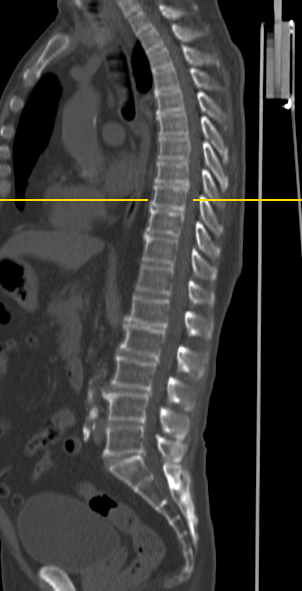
Sagittal CT along the spine; the yellow line, broken over the vertebra, marks the level of the next picture.
Level: T9.
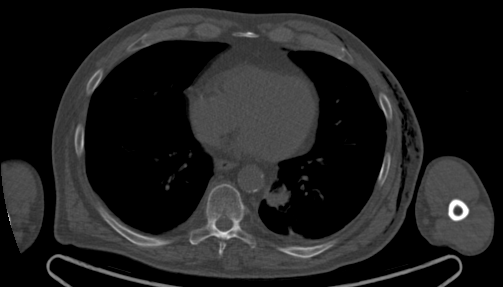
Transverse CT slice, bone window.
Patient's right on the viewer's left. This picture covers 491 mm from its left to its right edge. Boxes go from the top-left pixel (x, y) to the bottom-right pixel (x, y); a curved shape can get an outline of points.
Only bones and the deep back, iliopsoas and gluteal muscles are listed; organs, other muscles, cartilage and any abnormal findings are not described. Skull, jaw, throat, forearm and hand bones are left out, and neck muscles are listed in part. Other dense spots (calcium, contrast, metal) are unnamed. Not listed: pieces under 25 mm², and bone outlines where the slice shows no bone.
On this slice:
- Part of T8: (220, 241) to (225, 254)
- T9 vertebra: (189, 184) to (256, 248)
- Left 6th rib: (338, 49) to (351, 61)
- Left 7th rib: (380, 95) to (391, 120)
- Left 8th rib: (378, 153) to (390, 186)
- Left 9th rib: (277, 241) to (333, 257)
- Right 6th rib: (127, 35) to (148, 51)
- Right 7th rib: (86, 70) to (102, 95)
- Right 8th rib: (75, 126) to (83, 157)
- Right 9th rib: outline (100, 210) (121, 227) (137, 235) (171, 242) (163, 245) (138, 245) (131, 242) (104, 218)
- Left humerus: (448, 199) to (469, 221)
- Left deep back muscles: (226, 243) to (276, 265)
- Right deep back muscles: (169, 241) to (216, 260)